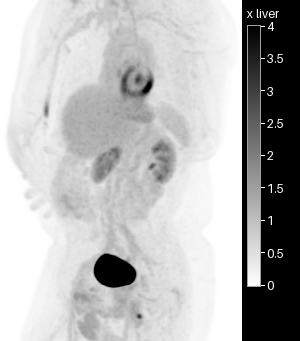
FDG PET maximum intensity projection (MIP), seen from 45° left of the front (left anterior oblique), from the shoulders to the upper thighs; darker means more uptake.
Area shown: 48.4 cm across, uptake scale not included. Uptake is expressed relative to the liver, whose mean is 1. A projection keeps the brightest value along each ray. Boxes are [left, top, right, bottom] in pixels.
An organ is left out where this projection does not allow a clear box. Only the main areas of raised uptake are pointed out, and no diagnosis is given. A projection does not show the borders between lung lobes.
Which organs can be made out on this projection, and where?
[{"structure": "heart", "location": "[94, 60, 152, 111]", "uptake": "peak above 4 times the liver's mean, the top of the scale"}, {"structure": "liver", "location": "[55, 85, 139, 169]", "uptake": "projected value about 1.2 x the liver's mean"}, {"structure": "spleen", "location": "[148, 103, 190, 154]", "uptake": "projected value about 0.9 x the liver's mean"}, {"structure": "left kidney", "location": "[144, 136, 176, 185]", "uptake": "peak uptake 2.7 times the liver's mean"}, {"structure": "right kidney", "location": "[83, 145, 124, 186]", "uptake": "peak uptake 2.3 times the liver's mean"}, {"structure": "urinary bladder", "location": "[92, 252, 137, 288]", "uptake": "peak above 4 times the liver's mean, the top of the scale"}]
Further areas of uptake project over the abdomen or pelvis at [136, 313, 142, 319]; peak uptake 3.4 times the liver's mean.